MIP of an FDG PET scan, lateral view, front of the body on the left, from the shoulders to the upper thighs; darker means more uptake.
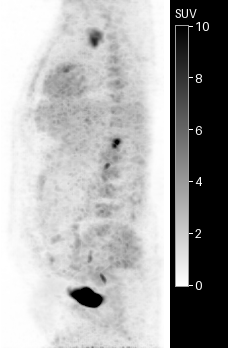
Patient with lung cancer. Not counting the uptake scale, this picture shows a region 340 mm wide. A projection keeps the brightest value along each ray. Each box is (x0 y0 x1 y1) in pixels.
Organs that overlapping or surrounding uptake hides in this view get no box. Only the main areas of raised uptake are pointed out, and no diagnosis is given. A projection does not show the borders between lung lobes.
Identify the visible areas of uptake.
From top to bottom:
- Heart: (40 49 107 102); SUV up to 6.4 here
- Liver: (32 96 134 176); around SUV 2.6 as projected
- Bladder: (67 284 109 312); peak above the display maximum of SUV 10
- Kidney region: (92 122 129 189); peak above the display maximum of SUV 10
A focus of increased uptake lies at the level of the chest, at (85 26 105 50); SUV up to 8.7 here. Focal uptake at the level of the chest, at (104 55 119 77): SUV up to 4.1 here. There is a focus of increased uptake at the level of the chest (SUV up to 3.6 here), at (109 43 114 53). There is a focus of increased uptake at the level of the chest (SUV up to 3.1 here), at (104 22 110 27).
Further areas of uptake project over the abdomen or pelvis at (99 272 107 284) and (87 254 93 263); brightest of these: SUV up to 7.6 here.